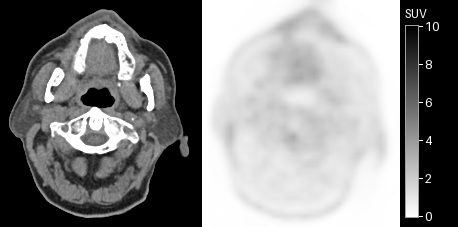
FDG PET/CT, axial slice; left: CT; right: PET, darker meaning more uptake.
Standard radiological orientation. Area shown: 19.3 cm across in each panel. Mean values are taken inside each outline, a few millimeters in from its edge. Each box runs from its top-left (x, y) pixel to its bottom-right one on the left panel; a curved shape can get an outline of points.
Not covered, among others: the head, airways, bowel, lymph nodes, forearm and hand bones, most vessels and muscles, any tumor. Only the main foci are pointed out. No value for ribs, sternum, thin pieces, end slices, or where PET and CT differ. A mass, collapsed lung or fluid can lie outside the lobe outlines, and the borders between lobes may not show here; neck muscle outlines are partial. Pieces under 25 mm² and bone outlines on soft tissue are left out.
Level of the upper cervical spine.
The cervical vertebrae (parts of two levels) are at outline (93, 107) (129, 123) (132, 128) (125, 125) (123, 133) (129, 137) (137, 132) (138, 139) (133, 142) (121, 137) (115, 144) (117, 146) (109, 151) (87, 153) (73, 146) (61, 134) (52, 136) (50, 124) (61, 123) (60, 130) (66, 132) (68, 121) (86, 114) and (90, 115) to (101, 130), SUVmean 1.9.